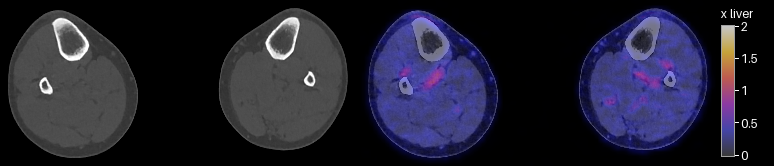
[18F]FDG PET/CT, axial slice (bone window); CT on the left, PET fused with CT on the right.
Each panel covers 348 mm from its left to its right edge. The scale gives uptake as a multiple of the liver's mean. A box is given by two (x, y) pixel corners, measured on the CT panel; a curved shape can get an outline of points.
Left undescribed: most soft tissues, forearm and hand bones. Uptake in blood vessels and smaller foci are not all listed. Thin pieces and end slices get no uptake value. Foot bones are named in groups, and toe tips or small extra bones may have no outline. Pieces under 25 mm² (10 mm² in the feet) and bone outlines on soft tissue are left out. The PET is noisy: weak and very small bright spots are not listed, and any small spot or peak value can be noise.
The slice passes through the lower legs.
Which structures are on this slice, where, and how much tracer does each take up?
[{"structure": "left fibula", "location": "(305, 70)-(315, 86)"}, {"structure": "right fibula", "location": "(39, 77)-(52, 94)"}, {"structure": "left tibia", "location": "(265, 17)-(299, 60)", "uptake": "about 0.1 x liver"}, {"structure": "right tibia", "location": "(51, 17)-(89, 62)", "uptake": "about 0.1 x liver"}]